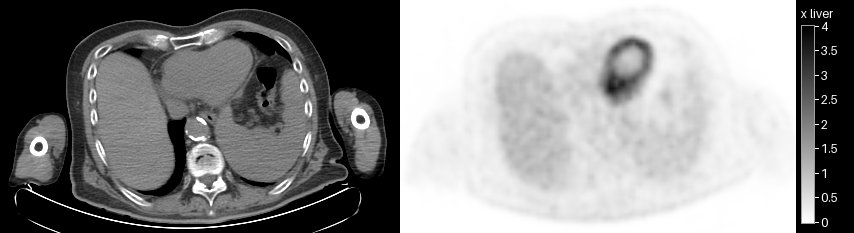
PET/CT with FDG, axial view; left: CT; right: PET, darker meaning more uptake.
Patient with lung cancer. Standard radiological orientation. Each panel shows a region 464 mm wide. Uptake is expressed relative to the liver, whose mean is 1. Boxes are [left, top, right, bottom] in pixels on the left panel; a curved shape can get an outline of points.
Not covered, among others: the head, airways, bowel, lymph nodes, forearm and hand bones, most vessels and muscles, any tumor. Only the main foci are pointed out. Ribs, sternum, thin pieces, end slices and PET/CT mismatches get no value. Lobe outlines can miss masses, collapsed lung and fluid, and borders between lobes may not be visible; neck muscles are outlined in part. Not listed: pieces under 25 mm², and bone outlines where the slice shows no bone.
Level of the lung bases and upper abdomen.
Anatomy and uptake:
- Liver: [96, 53, 173, 190]; mean uptake on this slice 1.0 times the whole liver's mean
- Left lower lobe: [245, 179, 266, 185]
- Right lower lobe: outline 183,119 185,160 180,180 166,194 146,194 144,192 157,191 163,187 176,169 176,151 168,124
- Left upper lobe: outline 238,32 258,33 277,42 289,58 276,50 271,53 265,52 249,37 237,34
- Spleen: [215, 74, 303, 181]; mean uptake 0.8 times the liver's
- Myocardium: outline 228,40 244,42 250,48 253,56 252,67 243,84 229,99 219,105 211,105 198,96 199,80 210,56 221,43; mean uptake 2.1 times the liver's
- Right atrium: [155, 78, 190, 109]; mean uptake 0.8 times the liver's
- Left ventricle: [212, 46, 247, 90]; mean uptake 1.4 times the liver's
- Right ventricle: [163, 44, 219, 96]; mean uptake 0.8 times the liver's
- Aorta: [185, 118, 208, 139]; mean uptake 0.7 times the liver's
- Inferior vena cava: [168, 106, 187, 118]
- Left deep back muscles: [215, 192, 259, 211]; mean uptake 0.3 times the liver's
- Right deep back muscles: [166, 197, 207, 213]; mean uptake 0.4 times the liver's
- Left humerus: [351, 109, 368, 128]; mean uptake 0.2 times the liver's
- Right humerus: [30, 136, 47, 155]; mean uptake 0.2 times the liver's
- Sternum: [169, 33, 204, 48]
- Vertebrae (parts of two levels): [193, 144, 218, 154] and [191, 164, 221, 176] and [213, 178, 223, 185] and [193, 181, 205, 188] and [193, 184, 225, 203]
- Right ribs: [95, 46, 108, 56] and [88, 66, 95, 78] and [90, 90, 95, 102] and [91, 110, 96, 124] and [96, 141, 105, 163] and [121, 188, 149, 205]
- Left ribs: [278, 38, 290, 50] and [294, 61, 301, 72] and [301, 80, 307, 92] and [305, 102, 311, 116] and [303, 133, 310, 153] and [270, 179, 291, 193]